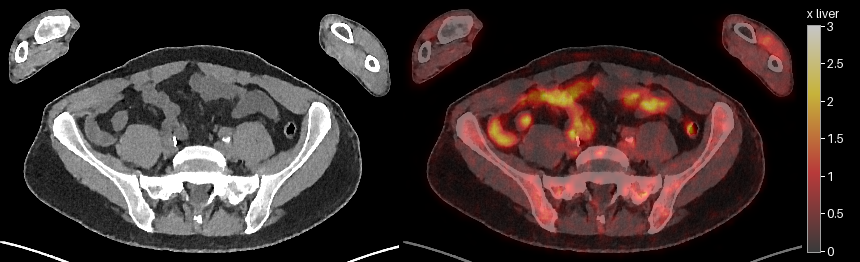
[18F]FDG PET/CT, axial view; CT on the left, PET fused with CT on the right.
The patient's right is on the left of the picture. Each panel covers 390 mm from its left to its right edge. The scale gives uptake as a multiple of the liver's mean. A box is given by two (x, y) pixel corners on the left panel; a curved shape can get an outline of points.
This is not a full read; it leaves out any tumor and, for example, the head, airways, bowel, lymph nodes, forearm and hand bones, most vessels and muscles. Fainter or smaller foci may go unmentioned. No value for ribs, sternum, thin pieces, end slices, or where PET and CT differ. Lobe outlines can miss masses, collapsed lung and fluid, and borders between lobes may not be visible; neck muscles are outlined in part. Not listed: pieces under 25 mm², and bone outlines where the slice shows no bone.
Pelvis.
Anatomy and uptake:
Left iliac artery: (220, 128)-(231, 141)
Right iliac artery: (163, 131)-(175, 141)
Left iliac vein: (215, 142)-(237, 159)
Right iliac vein: (163, 142)-(175, 154)
Left deep back muscles: (204, 208)-(240, 234); mean uptake 0.3 times the liver's
Right deep back muscles: (156, 203)-(191, 233); mean uptake 0.3 times the liver's
Left gluteus medius: outline (330, 131) (336, 132) (336, 147) (323, 173) (299, 196) (276, 208) (273, 202) (278, 192) (309, 161); mean uptake 0.3 times the liver's
Right gluteus medius: outline (56, 143) (65, 146) (109, 180) (122, 194) (125, 205) (115, 204) (73, 176) (56, 153); mean uptake 0.3 times the liver's
Left psoas: (232, 123)-(271, 162); mean uptake 0.4 times the liver's
Left iliacus: outline (304, 123) (305, 139) (299, 154) (277, 170) (264, 171) (261, 168) (264, 163) (298, 141); mean uptake 0.4 times the liver's
Right iliopsoas: (92, 125)-(160, 171); mean uptake 0.3 times the liver's
Left ilium: outline (316, 101) (322, 102) (329, 110) (330, 129) (301, 167) (279, 185) (270, 202) (269, 215) (261, 227) (252, 233) (245, 232) (245, 219) (259, 192) (262, 176) (283, 171) (297, 158) (307, 141) (308, 110); mean uptake 0.8 times the liver's
Right ilium: outline (64, 111) (71, 114) (84, 147) (96, 159) (116, 173) (137, 177) (141, 196) (153, 213) (150, 232) (145, 232) (133, 221) (115, 182) (64, 146) (53, 133) (53, 121); mean uptake 0.8 times the liver's
Sacrum: (139, 170)-(258, 206) and (194, 214)-(201, 222); mean uptake 0.7 times the liver's
Vertebra: (174, 147)-(224, 164)
There is increased uptake outside the named organs at (138, 93)-(164, 103) and (240, 101)-(252, 108) (brightest of these: peak uptake 2.4 times the liver's mean).